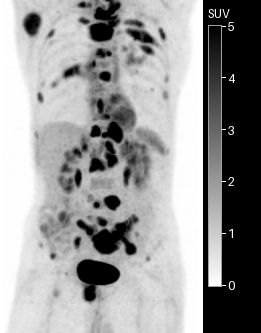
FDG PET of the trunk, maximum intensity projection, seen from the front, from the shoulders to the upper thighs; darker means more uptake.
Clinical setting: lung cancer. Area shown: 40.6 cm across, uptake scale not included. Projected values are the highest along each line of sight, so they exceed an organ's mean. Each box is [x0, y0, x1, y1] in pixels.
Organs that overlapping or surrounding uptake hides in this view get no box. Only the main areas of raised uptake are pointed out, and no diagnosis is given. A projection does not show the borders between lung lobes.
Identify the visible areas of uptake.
Spleen, [131, 125, 163, 155], around SUV 2.0 as projected. Right adrenal [81, 133, 89, 156]: around SUV 3.1 as projected. The left kidney is at [115, 131, 158, 198], peak above the display maximum of SUV 5. The right kidney is at [53, 139, 91, 203], peak above the display maximum of SUV 5. The bladder is at [75, 259, 121, 302], peak above the display maximum of SUV 5.
A focus of increased uptake lies over the spine, at [89, 125, 101, 137]; peak above the display maximum of SUV 5. Increased uptake over the sacrum covers [76, 220, 128, 254] (peak above the display maximum of SUV 5). There is a focus of increased uptake over the spine (peak above the display maximum of SUV 5), at [103, 194, 120, 210]. There is a focus of increased uptake over the left paraspinal muscles (peak above the display maximum of SUV 5), at [101, 121, 123, 143]. An area of increased uptake lies in the chest, near the midline, covering [92, 0, 120, 28]; peak above the display maximum of SUV 5. There is a focus of increased uptake over the sternum (peak above the display maximum of SUV 5), at [89, 22, 113, 42].
There is also increased uptake at [84, 259, 91, 260] on this projection (peak above the display maximum of SUV 5).